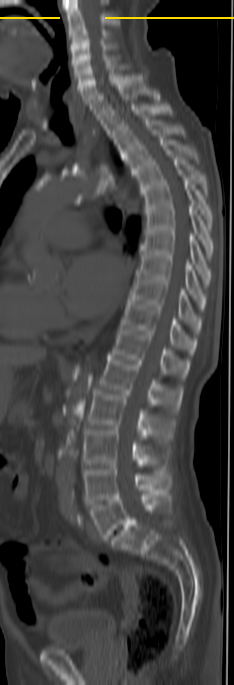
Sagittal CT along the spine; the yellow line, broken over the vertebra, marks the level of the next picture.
The line crosses the C2 vertebral body.
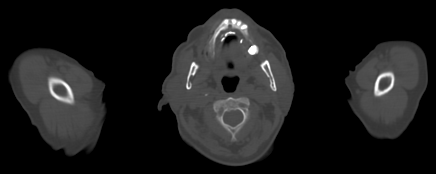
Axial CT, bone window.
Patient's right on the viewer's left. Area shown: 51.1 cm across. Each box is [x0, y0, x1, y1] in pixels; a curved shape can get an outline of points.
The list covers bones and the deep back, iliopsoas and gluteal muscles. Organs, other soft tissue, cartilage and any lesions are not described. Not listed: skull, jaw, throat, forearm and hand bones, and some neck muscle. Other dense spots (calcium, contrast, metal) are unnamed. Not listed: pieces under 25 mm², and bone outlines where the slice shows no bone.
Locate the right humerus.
At [47, 75, 73, 103].
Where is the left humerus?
At [374, 70, 395, 96].
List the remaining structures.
C2 vertebra: [214, 97, 249, 140]